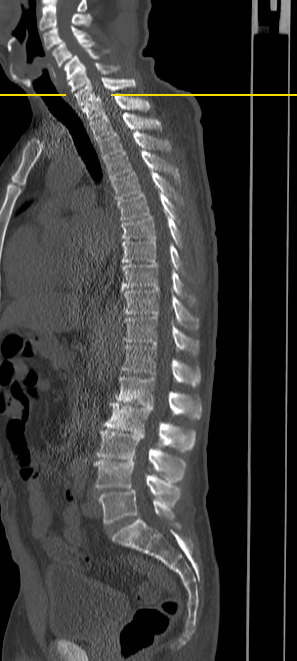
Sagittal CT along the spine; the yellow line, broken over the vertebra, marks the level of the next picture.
The line crosses the C7 vertebral body.
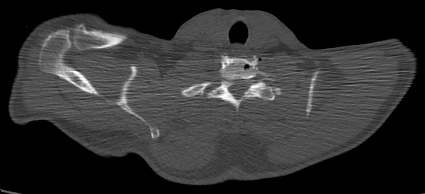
CT, axial slice, bone window.
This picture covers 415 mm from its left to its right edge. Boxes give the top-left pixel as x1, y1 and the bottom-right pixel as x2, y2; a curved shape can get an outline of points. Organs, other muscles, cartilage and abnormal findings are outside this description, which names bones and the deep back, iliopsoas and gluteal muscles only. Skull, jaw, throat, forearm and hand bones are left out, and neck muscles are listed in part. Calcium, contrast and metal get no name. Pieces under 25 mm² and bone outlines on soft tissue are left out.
C7 vertebra: x1=220 y1=56 x2=273 y2=80. Part of T1: outline 223,81 231,82 226,89 235,99 243,98 249,87 258,82 271,87 274,97 271,100 256,95 243,98 237,109 223,98 207,97 207,93. The left 1st rib is at x1=275 y1=87 x2=280 y2=94. Right 1st rib at x1=181 y1=80 x2=212 y2=96. Right clavicle: x1=73 y1=25 x2=126 y2=49. Right scapula: x1=42 y1=30 x2=100 y2=96 and outline 131,67 137,69 137,74 129,90 129,104 157,129 155,137 152,137 144,121 105,102 118,97. Left deep back muscles at x1=243 y1=99 x2=273 y2=131. Right deep back muscles: x1=198 y1=102 x2=231 y2=132.